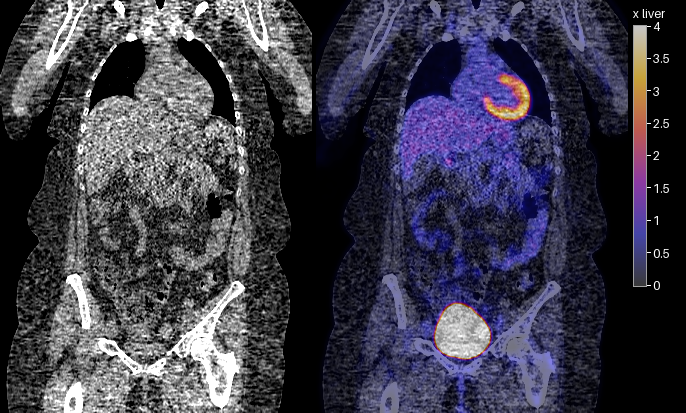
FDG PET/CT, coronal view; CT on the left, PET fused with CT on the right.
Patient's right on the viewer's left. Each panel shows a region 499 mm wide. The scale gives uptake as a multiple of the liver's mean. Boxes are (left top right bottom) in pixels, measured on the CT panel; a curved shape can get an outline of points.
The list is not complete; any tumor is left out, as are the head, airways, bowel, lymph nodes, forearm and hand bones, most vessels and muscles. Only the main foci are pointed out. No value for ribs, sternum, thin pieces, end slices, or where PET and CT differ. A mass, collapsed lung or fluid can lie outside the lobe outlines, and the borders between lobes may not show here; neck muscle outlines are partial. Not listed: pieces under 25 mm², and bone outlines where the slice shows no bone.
The plane lies in the middle of the trunk.
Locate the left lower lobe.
At (226 119 234 125).
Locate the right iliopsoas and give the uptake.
At (86 293 107 336) and (79 350 91 380); mean uptake 0.3 times the liver's.
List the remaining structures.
Left gluteus minimus: (218 305 231 346); mean uptake 0.3 times the liver's
Right ribs: (124 34 135 40) and (110 45 115 50) and (100 60 104 65) and (92 73 96 80) and (86 89 90 96) and (83 108 87 115) and (82 123 84 131) and (77 145 81 153) and (79 165 82 172) and (80 183 83 188)
Liver: (83 97 188 195); here 1.0 times the whole liver's mean
Right clavicle: (114 0 123 14) and (144 28 150 34)
Right humerus: outline 68,0 87,0 87,2 79,13 72,33 61,53 46,69 49,51 68,12; mean uptake 0.3 times the liver's
Left external iliac vein: (178 321 184 331)
Left gluteus medius: (229 294 243 345); mean uptake 0.3 times the liver's
Left humerus: (241 0 267 50); mean uptake 0.3 times the liver's
Left femur: (190 338 237 409); mean uptake 0.3 times the liver's
Right external iliac or femoral artery: (108 319 114 326)
Left hip bone: outline 233,281 238,281 242,284 243,290 229,299 220,310 209,339 199,337 192,344 190,352 182,356 169,352 165,357 164,365 156,375 152,372 147,372 147,366 165,356 186,332 192,330 219,304; mean uptake 0.4 times the liver's
Aorta: (149 47 173 84); mean uptake 0.8 times the liver's
Right acetabulum and pubic bone: outline 101,337 114,341 119,349 140,365 142,370 133,374 118,355 115,353 110,355 99,349 97,341; mean uptake 0.5 times the liver's
Right upper lobe: (101 41 143 72); mean uptake 0.2 times the liver's
Left ventricle: (167 78 207 112); mean uptake 1.4 times the liver's
Right external iliac or femoral vein: (108 324 117 336)
Left upper lobe: outline 180,40 201,44 220,67 225,80 228,82 234,119 225,119 223,116 212,115 215,98 210,83 180,53 178,46; mean uptake 0.2 times the liver's
Urinary bladder: (124 341 164 355); peak above 4 times the liver's mean, the top of the scale
Myocardium: outline 179,75 198,75 209,83 213,92 213,104 209,112 201,118 186,118 169,109 167,91 172,102 180,110 189,111 190,113 201,111 208,100 207,89 201,81 196,78 181,80 178,77; mean uptake 3.2 times the liver's
Right lower lobe: (89 104 93 110)
Right femur: (63 381 81 412); mean uptake 0.3 times the liver's
Right ilium: outline 71,274 77,274 81,281 89,313 88,329 82,326 76,291 66,282 66,278; mean uptake 0.4 times the liver's
Pancreas: (140 148 185 188) and (136 189 141 192); mean uptake 0.6 times the liver's
Stomach: (175 123 200 151); mean uptake 0.9 times the liver's
Gallbladder: (104 161 117 176)
Right middle lobe: (91 72 142 104); mean uptake 0.2 times the liver's
Left external iliac artery: (182 313 184 320)
Right atrium: (134 70 165 107); mean uptake 0.8 times the liver's
Spleen: (230 161 235 169)
Pulmonary artery: (171 54 185 71); mean uptake 0.8 times the liver's
Left ribs: (183 31 193 40) and (205 44 210 50) and (218 60 222 66) and (226 75 229 81) and (232 92 235 100) and (235 111 238 118) and (236 127 240 135) and (238 146 242 154) and (239 167 243 173) and (236 189 240 195)
Left thyroid lobe: (160 0 169 15)
Left iliopsoas: outline 226,286 229,286 229,288 220,302 196,326 190,329 185,320 185,300 191,300 195,309 201,308 204,303 217,296; mean uptake 0.2 times the liver's
Right thyroid lobe: (151 1 159 15)
Right gluteus medius: (49 296 69 343); mean uptake 0.3 times the liver's
Left clavicle: (196 1 206 15) and (171 26 175 34)
Right gluteus minimus: (70 290 79 326); mean uptake 0.3 times the liver's
Increased uptake in or close to the urinary bladder lies at (118 303 174 358); peak above 4 times the liver's mean, the top of the scale. The bladder's uptake reaches beyond its CT outline.